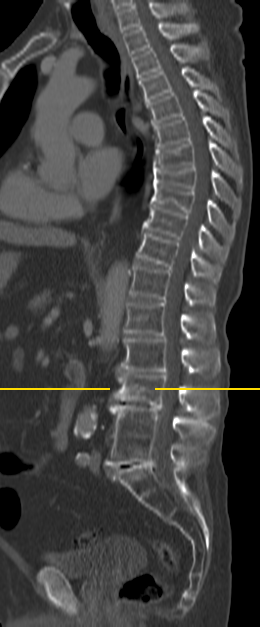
The yellow line on this side view shows where the following axial slice lies.
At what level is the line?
The line crosses the L3 vertebral body.
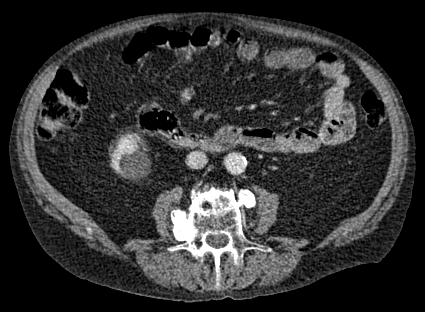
CT, axial slice, soft-tissue window.
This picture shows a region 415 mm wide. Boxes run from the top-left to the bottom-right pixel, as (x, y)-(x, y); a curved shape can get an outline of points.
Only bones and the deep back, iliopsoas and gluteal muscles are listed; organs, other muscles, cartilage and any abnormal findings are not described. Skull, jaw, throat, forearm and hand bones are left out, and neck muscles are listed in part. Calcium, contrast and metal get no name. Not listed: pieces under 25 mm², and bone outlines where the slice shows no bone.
Anatomy:
- L3 vertebra: outline (210, 189) (226, 192) (238, 201) (240, 228) (245, 238) (271, 249) (246, 249) (240, 263) (236, 262) (231, 251) (221, 252) (217, 280) (215, 255) (211, 251) (204, 251) (196, 257) (186, 248) (170, 249) (187, 242) (192, 201)
- Left deep back muscles: (224, 249)-(294, 286)
- Right deep back muscles: (143, 253)-(212, 288)
- Left psoas: (255, 189)-(275, 232)
- Right psoas: (155, 189)-(180, 237)